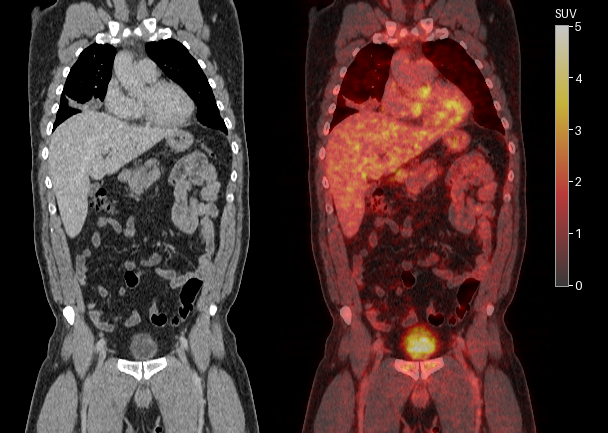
[18F]FDG PET/CT, coronal view; left: CT; right: fused PET/CT.
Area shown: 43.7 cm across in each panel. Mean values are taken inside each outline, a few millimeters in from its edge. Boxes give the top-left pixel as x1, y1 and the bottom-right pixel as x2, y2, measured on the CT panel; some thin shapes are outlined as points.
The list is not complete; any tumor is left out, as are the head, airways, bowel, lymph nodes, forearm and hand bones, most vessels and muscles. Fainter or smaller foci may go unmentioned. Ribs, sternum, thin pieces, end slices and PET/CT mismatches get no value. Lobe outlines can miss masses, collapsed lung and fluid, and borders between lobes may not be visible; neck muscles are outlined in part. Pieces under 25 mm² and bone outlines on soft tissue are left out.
The plane lies in the front part of the trunk.
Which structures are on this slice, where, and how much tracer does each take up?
| Structure | Location | Uptake |
|---|---|---|
| bladder | x1=130 y1=334 x2=156 y2=359 | SUV up to 5.0 here |
| gallbladder | x1=88 y1=184 x2=97 y2=194 | - |
| liver | x1=48 y1=111 x2=175 y2=237 | mean SUV 2.1 |
| lower lobe of the left lung | x1=215 y1=127 x2=226 y2=134 | - |
| lower lobe of the right lung | outline 60,109 78,109 79,111 72,113 60,121 52,130 56,121 57,111 | - |
| middle lobe of the right lung | outline 102,84 106,84 103,96 92,93 86,100 80,100 64,93 65,108 58,110 60,96 63,92 96,88 | - |
| upper lobe of the left lung | outline 161,39 178,41 195,60 210,86 218,115 223,120 224,126 209,126 201,123 197,117 195,101 177,81 169,78 150,57 145,48 147,43 160,41 | mean SUV 0.7 |
| upper lobe of the right lung | x1=62 y1=43 x2=114 y2=93 | mean SUV 0.8 |
| pancreas | x1=128 y1=159 x2=159 y2=192 | - |
| stomach with its contents | x1=166 y1=129 x2=193 y2=151 | mean SUV 2.0 |
| heart muscle | outline 154,81 174,82 181,86 190,97 193,103 193,111 185,123 179,126 160,126 154,125 145,119 140,106 140,99 148,101 155,115 166,122 179,120 187,110 185,97 173,87 162,87 153,95 150,95 147,86 | mean SUV 1.9 |
| right atrium | x1=104 y1=79 x2=137 y2=119 | mean SUV 1.7 |
| left ventricle | x1=140 y1=88 x2=186 y2=121 | mean SUV 2.4 |
| right ventricle | x1=133 y1=101 x2=143 y2=119 | - |
| aorta | x1=113 y1=52 x2=143 y2=95 | mean SUV 1.4 |
| left external iliac or femoral artery | x1=179 y1=336 x2=186 y2=348 | - |
| right external iliac or femoral artery | x1=96 y1=337 x2=104 y2=350 | - |
| left external iliac or femoral vein | x1=176 y1=345 x2=187 y2=368 | - |
| right external iliac or femoral vein | x1=97 y1=347 x2=106 y2=368 | - |
| portal or splenic vein | x1=102 y1=150 x2=109 y2=155 | - |
| pulmonary trunk | x1=135 y1=58 x2=156 y2=81 | mean SUV 1.4 |
| left iliopsoas muscle | x1=190 y1=311 x2=210 y2=370 | mean SUV 0.9 |
| right iliopsoas muscle | x1=71 y1=321 x2=94 y2=376 | mean SUV 0.8 |
| left pubis | x1=143 y1=358 x2=165 y2=380 | mean SUV 2.2 |
| left iliac bone | x1=210 y1=304 x2=217 y2=314 | - |
| right pubis | x1=117 y1=360 x2=140 y2=380 | mean SUV 2.1 |
| right iliac bone | x1=63 y1=306 x2=73 y2=323 | mean SUV 1.4 |
| left clavicle | x1=144 y1=19 x2=154 y2=33 | mean SUV 1.5 |
| right clavicle | x1=108 y1=21 x2=118 y2=36 | mean SUV 1.7 |
| sternum | x1=122 y1=28 x2=129 y2=36 and x1=135 y1=28 x2=140 y2=35 and x1=113 y1=37 x2=118 y2=42 | - |
| right ribs | x1=95 y1=34 x2=102 y2=44 and x1=76 y1=49 x2=81 y2=55 and x1=63 y1=67 x2=68 y2=76 and x1=56 y1=84 x2=62 y2=93 and x1=52 y1=103 x2=57 y2=111 and x1=46 y1=122 x2=51 y2=134 and x1=42 y1=148 x2=47 y2=158 and x1=46 y1=176 x2=50 y2=186 and x1=48 y1=202 x2=55 y2=211 | - |
| left ribs | x1=159 y1=28 x2=170 y2=38 and x1=183 y1=41 x2=188 y2=48 and x1=197 y1=60 x2=204 y2=68 and x1=209 y1=79 x2=214 y2=87 and x1=216 y1=101 x2=222 y2=110 and x1=224 y1=118 x2=231 y2=128 and x1=232 y1=142 x2=237 y2=153 and x1=232 y1=171 x2=235 y2=181 and x1=227 y1=193 x2=232 y2=200 | - |
On PET there is increased uptake at x1=132 y1=337 x2=154 y2=351, in or next to the bladder (peak above the display maximum of SUV 5).